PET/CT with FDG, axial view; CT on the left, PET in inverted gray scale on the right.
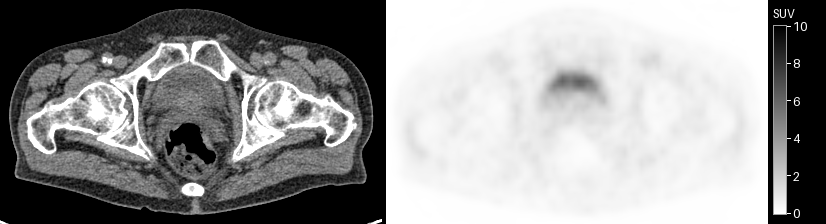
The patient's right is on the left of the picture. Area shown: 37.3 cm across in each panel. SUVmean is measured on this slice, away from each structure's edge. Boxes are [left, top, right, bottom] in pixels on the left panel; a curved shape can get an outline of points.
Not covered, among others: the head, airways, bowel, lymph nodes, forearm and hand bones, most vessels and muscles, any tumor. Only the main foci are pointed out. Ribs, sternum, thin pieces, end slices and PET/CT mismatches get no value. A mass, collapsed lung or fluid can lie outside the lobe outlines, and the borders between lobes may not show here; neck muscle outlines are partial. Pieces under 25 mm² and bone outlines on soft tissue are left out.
Pelvic level.
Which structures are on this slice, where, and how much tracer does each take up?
| Structure | Location | Uptake |
|---|---|---|
| urinary bladder | [152, 65, 224, 108] | peak SUV 6.3 in this picture |
| left femoral artery | [265, 52, 275, 64] | - |
| right femoral artery | [102, 54, 112, 64] | - |
| left femoral vein | [250, 52, 263, 67] | - |
| right femoral vein | [113, 55, 126, 67] | - |
| left gluteus maximus | [219, 149, 350, 198] | SUVmean 0.5 |
| right gluteus maximus | [30, 152, 166, 198] | SUVmean 0.5 |
| left iliopsoas | [278, 60, 313, 90] | SUVmean 0.8 |
| right iliopsoas | [73, 63, 98, 81] | SUVmean 0.6 |
| left hip bone around the acetabulum | outline 244,72 256,77 257,82 260,80 257,86 261,83 249,95 250,110 255,111 262,122 281,129 283,134 233,161 234,151 242,137 | SUVmean 0.7 |
| left pubic bone | [191, 40, 235, 81] | SUVmean 1.0 |
| right hip bone | outline 161,43 181,43 186,48 187,61 158,79 148,81 145,77 136,85 136,124 141,141 150,152 147,159 99,141 97,137 100,132 118,125 125,109 131,107 130,95 117,88 111,80 140,68 156,53 | SUVmean 0.9 |
| coccyx or lowest sacrum | [182, 183, 203, 194] | - |
| left femur | [254, 80, 355, 146] | SUVmean 0.5 |
| right femur | [27, 81, 127, 153] | SUVmean 0.4 |
Increased uptake in or close to the urinary bladder lies at [166, 74, 209, 89]; peak SUV 6.3 in this picture.